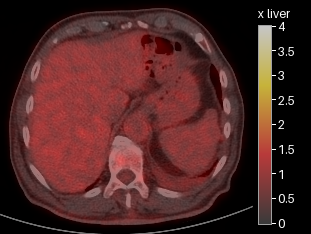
18F-FDG PET/CT, axial view; fused image.
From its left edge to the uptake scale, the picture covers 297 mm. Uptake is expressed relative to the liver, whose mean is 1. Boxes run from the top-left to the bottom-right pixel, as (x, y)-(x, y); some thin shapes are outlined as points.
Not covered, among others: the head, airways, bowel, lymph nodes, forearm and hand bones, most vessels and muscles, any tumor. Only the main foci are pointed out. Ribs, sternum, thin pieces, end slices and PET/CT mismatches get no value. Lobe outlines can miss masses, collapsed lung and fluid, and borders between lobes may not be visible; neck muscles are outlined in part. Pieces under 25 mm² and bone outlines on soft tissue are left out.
The slice passes through the abdomen.
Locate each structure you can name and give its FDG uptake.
Outlined structures:
Liver: (31, 33)-(147, 190); here 1.0 times the whole liver's mean
Left lower lobe: (211, 66)-(220, 97)
Spleen: (159, 109)-(219, 171); mean uptake 0.9 times the liver's
Stomach: (141, 35)-(198, 125); mean uptake 0.8 times the liver's
Aorta: (124, 115)-(148, 140); mean uptake 0.8 times the liver's
Inferior vena cava: (106, 109)-(119, 121)
Left deep back muscles: (132, 194)-(177, 211); mean uptake 0.4 times the liver's
Right deep back muscles: (72, 193)-(124, 211); mean uptake 0.4 times the liver's
Vertebrae (parts of two levels): (103, 146)-(147, 197) and (126, 194)-(129, 206); mean uptake 1.0 times the liver's
Right ribs: (31, 62)-(39, 81) and (26, 97)-(32, 113) and (23, 127)-(28, 146) and (30, 166)-(48, 188) and (85, 188)-(100, 196)
Left ribs: (196, 34)-(210, 52) and (220, 72)-(226, 87) and (223, 99)-(229, 113) and (224, 123)-(229, 137) and (213, 157)-(225, 176) and (157, 188)-(179, 197)